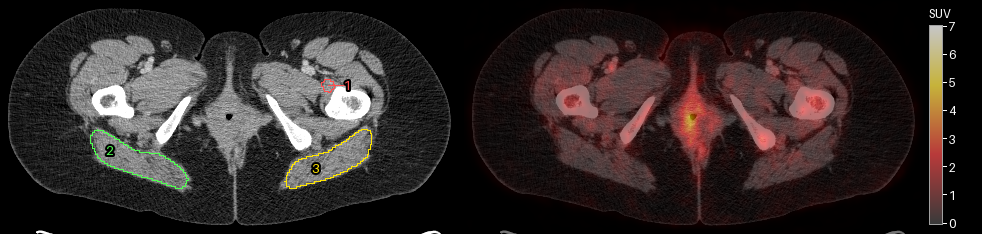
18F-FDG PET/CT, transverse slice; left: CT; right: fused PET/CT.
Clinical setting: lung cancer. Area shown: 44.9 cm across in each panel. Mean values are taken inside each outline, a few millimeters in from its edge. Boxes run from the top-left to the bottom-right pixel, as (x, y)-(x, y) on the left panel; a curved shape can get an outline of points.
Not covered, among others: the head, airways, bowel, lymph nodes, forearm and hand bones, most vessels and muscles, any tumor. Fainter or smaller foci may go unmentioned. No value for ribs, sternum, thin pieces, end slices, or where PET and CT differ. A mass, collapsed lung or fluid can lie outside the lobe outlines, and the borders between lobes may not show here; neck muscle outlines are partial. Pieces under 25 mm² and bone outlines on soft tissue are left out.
The slice passes through the pelvis.
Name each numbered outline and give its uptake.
1: left iliopsoas
2: right gluteus maximus, SUVmean 0.5
3: left gluteus maximus, SUVmean 0.5
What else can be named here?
Left inferior pubic (ischiopubic) ramus and ischium: outline (266, 95) (276, 101) (287, 118) (310, 133) (311, 143) (306, 148) (295, 148) (280, 119) (267, 103); SUVmean 1.9
Right inferior pubic (ischiopubic) ramus and ischium: outline (189, 95) (190, 101) (176, 128) (170, 137) (160, 143) (155, 133) (178, 104); SUVmean 1.6
Left femur: (325, 87)-(370, 119); SUVmean 1.8
Right femur: (92, 85)-(133, 117); SUVmean 1.4
There is also increased uptake at (224, 115)-(228, 126) (peak SUV 5.1 in this picture), outside the named organs.